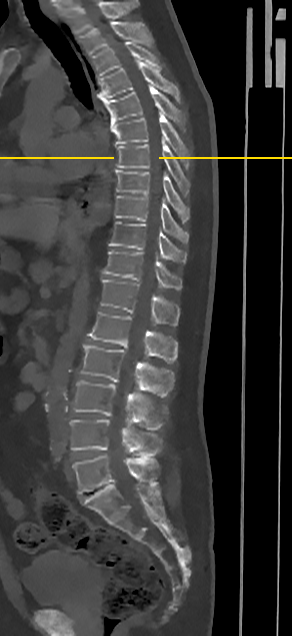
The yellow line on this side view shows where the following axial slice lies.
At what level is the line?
The line runs through the body of T7.
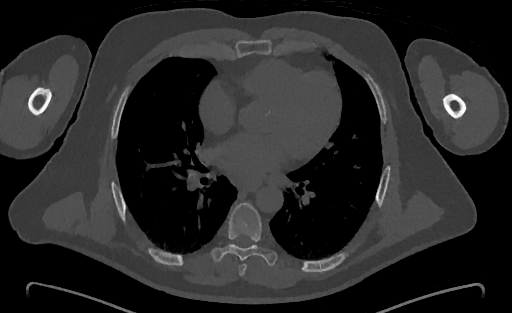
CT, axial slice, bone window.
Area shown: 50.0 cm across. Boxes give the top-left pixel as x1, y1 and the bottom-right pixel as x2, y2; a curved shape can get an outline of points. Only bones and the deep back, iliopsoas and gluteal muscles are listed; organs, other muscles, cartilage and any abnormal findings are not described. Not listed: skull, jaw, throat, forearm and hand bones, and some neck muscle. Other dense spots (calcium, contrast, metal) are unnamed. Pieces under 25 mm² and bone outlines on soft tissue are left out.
On this slice:
- Part of T6: x1=238 y1=264 x2=246 y2=275
- T7: x1=227 y1=202 x2=261 y2=240 and x1=212 y1=245 x2=277 y2=264
- Left rib 5: outline 365,73 376,83 382,97 385,122 381,121 377,100 369,83 366,81
- Left rib 6: x1=375 y1=165 x2=390 y2=206
- Left rib 7: x1=299 y1=253 x2=347 y2=272
- Right rib 5: outline 129,85 130,89 126,94 122,112 120,113 117,133 112,138 114,114 121,94
- Right rib 6: x1=111 y1=180 x2=125 y2=221
- Right rib 7: x1=147 y1=248 x2=186 y2=264
- Sternum: x1=234 y1=39 x2=271 y2=56
- Left humerus: x1=444 y1=93 x2=466 y2=117
- Right humerus: x1=27 y1=87 x2=51 y2=114
- Left paraspinal muscles: x1=248 y1=259 x2=294 y2=284
- Right paraspinal muscles: x1=194 y1=256 x2=236 y2=279